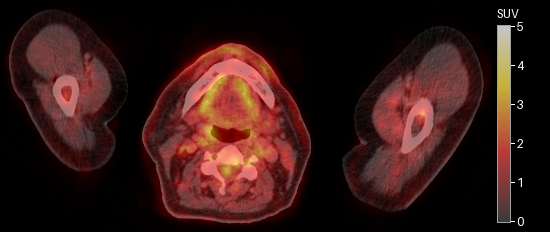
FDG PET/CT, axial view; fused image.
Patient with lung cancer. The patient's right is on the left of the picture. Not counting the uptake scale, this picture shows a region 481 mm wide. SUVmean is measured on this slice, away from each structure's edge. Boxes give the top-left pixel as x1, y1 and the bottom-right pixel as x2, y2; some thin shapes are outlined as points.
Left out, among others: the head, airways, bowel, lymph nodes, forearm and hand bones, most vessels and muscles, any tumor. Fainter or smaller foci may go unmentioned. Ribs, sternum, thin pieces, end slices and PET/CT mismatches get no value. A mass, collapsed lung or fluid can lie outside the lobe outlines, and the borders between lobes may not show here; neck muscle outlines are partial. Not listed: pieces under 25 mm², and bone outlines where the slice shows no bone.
Level of the middle cervical spine.
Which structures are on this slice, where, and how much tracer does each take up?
| Structure | Location | Uptake |
|---|---|---|
| left humerus | x1=400 y1=100 x2=432 y2=154 | SUVmean 1.2 |
| right humerus | x1=54 y1=75 x2=78 y2=117 | SUVmean 1.3 |
| cervical vertebrae (parts of two levels) | outline 231,145 240,152 242,162 228,164 218,161 214,165 224,180 224,193 221,193 221,180 211,173 203,173 201,166 206,162 214,162 218,152 and x1=205 y1=152 x2=211 y2=159 and x1=249 y1=156 x2=257 y2=161 and x1=245 y1=166 x2=256 y2=173 and x1=238 y1=168 x2=256 y2=178 | SUVmean 2.3 |